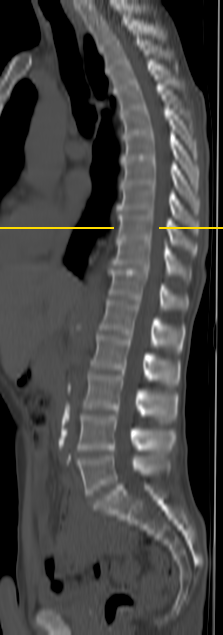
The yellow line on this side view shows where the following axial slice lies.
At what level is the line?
The slice is at T10.
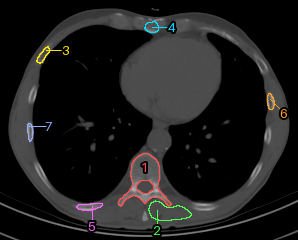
CT, axial slice, bone window.
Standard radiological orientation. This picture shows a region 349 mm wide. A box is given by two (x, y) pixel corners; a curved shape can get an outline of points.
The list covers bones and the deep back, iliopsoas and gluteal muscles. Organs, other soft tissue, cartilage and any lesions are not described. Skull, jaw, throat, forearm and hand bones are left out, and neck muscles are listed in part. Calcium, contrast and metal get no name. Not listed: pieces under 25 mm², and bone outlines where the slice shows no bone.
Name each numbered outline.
1: T10 vertebra
2: left deep back muscles
3: right 6th rib
4: sternum
5: right 10th rib
6: left 7th rib
7: right 8th rib
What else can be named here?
Part of T9: (142, 213)-(146, 220)
Left 6th rib: (255, 56)-(267, 73)
Left 8th rib: (265, 128)-(270, 143)
Left 9th rib: (248, 163)-(261, 184)
Left 10th rib: (190, 203)-(216, 210)
Right 7th rib: (28, 86)-(36, 103)
Right 9th rib: (34, 162)-(50, 189)
Right deep back muscles: (102, 199)-(140, 219)